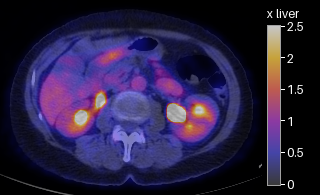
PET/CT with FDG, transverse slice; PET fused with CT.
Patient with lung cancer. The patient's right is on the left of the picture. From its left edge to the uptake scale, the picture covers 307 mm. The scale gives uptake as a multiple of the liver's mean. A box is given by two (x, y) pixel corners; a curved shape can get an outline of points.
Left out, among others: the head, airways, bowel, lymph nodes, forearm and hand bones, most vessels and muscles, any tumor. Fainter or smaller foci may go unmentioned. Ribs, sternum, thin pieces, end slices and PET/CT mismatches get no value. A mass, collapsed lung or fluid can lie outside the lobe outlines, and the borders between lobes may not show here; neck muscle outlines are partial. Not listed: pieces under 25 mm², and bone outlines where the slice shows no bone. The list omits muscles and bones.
Abdominal level.
[{"structure": "gallbladder", "location": "(58, 52)-(83, 73)", "uptake": "mean uptake 0.7 times the liver's"}, {"structure": "left kidney", "location": "(170, 93)-(218, 141)", "uptake": "mean uptake 1.3 times the liver's"}, {"structure": "right kidney", "location": "(56, 100)-(94, 136)", "uptake": "mean uptake 1.4 times the liver's"}, {"structure": "liver", "location": "(40, 63)-(91, 123) and (74, 37)-(127, 55)", "uptake": "here 0.9 times the whole liver's mean"}, {"structure": "pancreas", "location": "(104, 60)-(132, 83)"}, {"structure": "stomach", "location": "(101, 36)-(163, 64)", "uptake": "mean uptake 0.4 times the liver's"}, {"structure": "aorta", "location": "(132, 77)-(146, 90)"}, {"structure": "inferior vena cava", "location": "(113, 84)-(123, 90)"}]
On PET there is increased uptake at (167, 103)-(185, 121) and (194, 105)-(205, 114), in or next to the left kidney (brightest of these: peak above 2.5 times the liver's mean, the top of the scale). On PET there is increased uptake at (74, 110)-(88, 125), in or next to the right kidney (peak above 2.5 times the liver's mean, the top of the scale).
Further areas of uptake in the abdomen or pelvis: (95, 93)-(105, 108); peak above 2.5 times the liver's mean, the top of the scale.